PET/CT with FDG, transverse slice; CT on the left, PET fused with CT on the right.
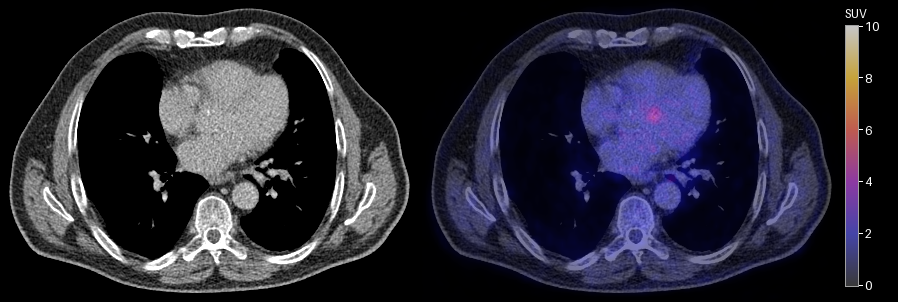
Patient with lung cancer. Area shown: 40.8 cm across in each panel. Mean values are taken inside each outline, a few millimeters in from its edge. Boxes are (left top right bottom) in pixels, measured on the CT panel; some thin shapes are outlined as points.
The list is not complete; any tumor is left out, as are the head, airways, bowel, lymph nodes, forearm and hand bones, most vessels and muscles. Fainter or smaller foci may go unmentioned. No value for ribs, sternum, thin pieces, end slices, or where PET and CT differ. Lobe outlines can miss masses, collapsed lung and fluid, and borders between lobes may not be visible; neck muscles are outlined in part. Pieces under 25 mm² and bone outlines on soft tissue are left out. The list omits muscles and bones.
Chest.
Left lower lobe (241 140 335 250): SUVmean about 0.5. Right lower lobe (98 153 208 258): SUVmean about 0.5. The right middle lobe is at (78 53 171 181), SUVmean about 0.3. The left upper lobe is at (269 50 334 152), SUVmean about 0.5. Right upper lobe (79 140 121 207): SUVmean about 0.3. The myocardium is at outline 264,73 285,77 291,90 291,113 282,133 269,146 255,150 250,143 262,137 278,118 281,109 278,87 266,82 242,110 227,109 223,103 253,77, SUVmean about 1.9. The left atrium is at (179 128 249 173), SUVmean about 2.0. Right atrium (156 83 197 135): SUVmean about 1.6. The left ventricle is at (218 83 280 142), SUVmean about 2.2. The right ventricle is at (184 59 258 102), SUVmean about 1.5. The aorta is at (232 182 258 209) and (195 107 212 130), SUVmean about 1.7.